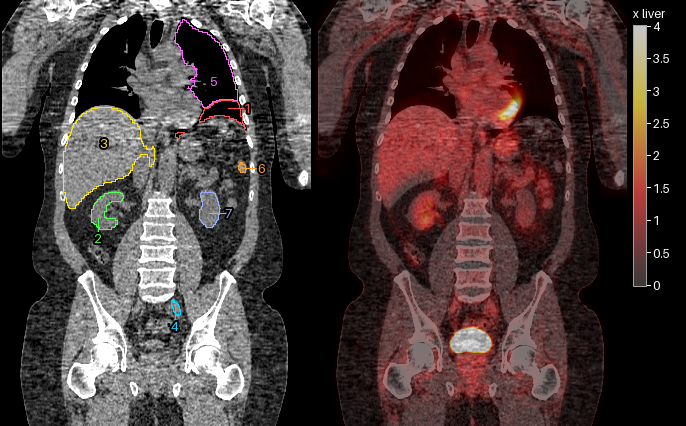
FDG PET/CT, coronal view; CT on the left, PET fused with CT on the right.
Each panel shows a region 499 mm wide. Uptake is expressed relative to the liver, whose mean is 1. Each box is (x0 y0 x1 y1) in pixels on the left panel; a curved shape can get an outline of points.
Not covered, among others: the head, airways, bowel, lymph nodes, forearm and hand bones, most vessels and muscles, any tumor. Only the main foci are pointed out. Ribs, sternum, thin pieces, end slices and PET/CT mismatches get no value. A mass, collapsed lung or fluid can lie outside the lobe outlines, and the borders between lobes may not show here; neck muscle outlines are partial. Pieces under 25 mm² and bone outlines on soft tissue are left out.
The plane lies in the middle of the trunk.
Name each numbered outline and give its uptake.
1: left lower lobe, mean uptake 0.1 times the liver's
2: right kidney, mean uptake 1.1 times the liver's
3: liver, here 1.1 times the whole liver's mean
4: left iliac vein
5: left upper lobe, mean uptake 0.4 times the liver's
6: spleen
7: left kidney
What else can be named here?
Left adrenal gland: (179 173 184 183)
Urinary bladder: (143 340 163 347); peak above 4 times the liver's mean, the top of the scale
Right lower lobe: (75 95 139 118); mean uptake 0.5 times the liver's
Right middle lobe: (79 81 137 101); mean uptake 0.3 times the liver's
Right upper lobe: (83 16 145 81); mean uptake 0.3 times the liver's
Pancreas: (185 165 206 179); mean uptake 0.7 times the liver's
Stomach: (178 138 202 161); mean uptake 1.2 times the liver's
Myocardium: (175 92 201 126); mean uptake 3.1 times the liver's
Left atrium: (145 83 182 119); mean uptake 1.1 times the liver's
Right atrium: (145 111 152 119)
Left ventricle: (178 101 189 119)
Aorta: (158 146 174 192) and (155 45 181 60); mean uptake 0.9 times the liver's
Right iliac vein: (136 299 140 306)
Inferior vena cava: (133 155 148 188) and (141 119 155 148); mean uptake 1.0 times the liver's
Portal and splenic vein: (182 168 185 173)
Pulmonary artery: (136 63 184 82); mean uptake 0.9 times the liver's
Right gluteus maximus: (74 422 79 425)
Left gluteus medius: (225 285 246 361); mean uptake 0.3 times the liver's
Right gluteus medius: (62 287 84 365); mean uptake 0.4 times the liver's
Left gluteus minimus: (216 306 231 361); mean uptake 0.4 times the liver's
Right gluteus minimus: outline 85,294 88,296 95,313 95,337 82,356 81,361 76,361 82,350 87,328 84,306; mean uptake 0.3 times the liver's
Left iliopsoas: (174 212 218 318); mean uptake 0.3 times the liver's
Right iliopsoas: (94 221 140 321); mean uptake 0.3 times the liver's
Left ilium and acetabulum: outline 223,271 228,272 234,278 234,283 229,285 215,316 213,337 219,347 217,350 204,349 195,353 192,352 190,361 198,367 198,372 186,372 185,345 190,337 193,322 203,315 216,301 219,290 219,277; mean uptake 0.3 times the liver's
Left inferior pubic (ischiopubic) ramus and ischium: (171 382 180 397)
Right ilium and acetabulum: outline 86,271 92,272 93,286 95,287 97,298 121,329 121,334 126,344 126,366 123,371 120,368 115,368 120,364 121,357 117,356 111,347 96,346 93,342 98,331 96,312 87,291 77,280; mean uptake 0.3 times the liver's
Right inferior pubic (ischiopubic) ramus and ischium: (129 382 137 396)
Sacrum: (141 294 171 302)
Left femur: (194 345 243 400); mean uptake 0.2 times the liver's
Right femur: (67 344 117 397); mean uptake 0.2 times the liver's
Left humerus: (249 0 275 28) and (299 170 306 185) and (296 108 300 119); mean uptake 0.2 times the liver's
Right humerus: (43 0 70 21); mean uptake 0.2 times the liver's
Left scapula: (226 0 251 24); mean uptake 0.3 times the liver's
Right scapula: (68 0 90 18); mean uptake 0.5 times the liver's
Vertebrae (parts of six levels): (150 0 168 5) and (155 6 160 9) and (145 199 173 217) and (141 223 174 239) and (139 246 175 261) and (138 268 174 287); mean uptake 0.6 times the liver's
Right ribs: (117 16 126 22) and (100 28 107 33) and (90 44 95 52) and (82 63 87 71) and (76 81 81 87) and (71 97 76 104) and (69 113 74 122) and (61 133 67 144) and (59 164 62 173) and (60 192 64 200)
Left ribs: (191 19 201 27) and (211 31 218 36) and (222 44 228 50) and (230 60 235 68) and (235 76 240 84) and (239 95 243 103) and (242 114 248 123) and (247 136 251 147) and (250 162 253 172) and (249 190 252 200)
On PET there is increased uptake at (133 326 175 352), in or next to the urinary bladder (peak above 4 times the liver's mean, the top of the scale). The bladder's area of uptake on PET is larger than its outline on the CT.